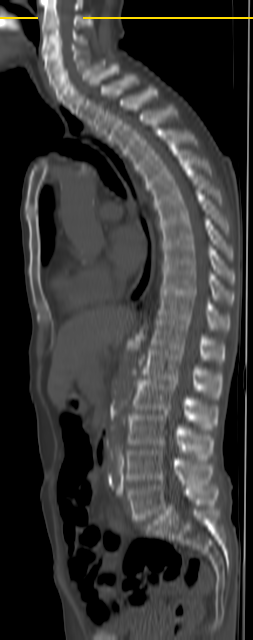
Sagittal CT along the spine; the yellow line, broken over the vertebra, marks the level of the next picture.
Level: C2.
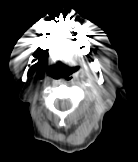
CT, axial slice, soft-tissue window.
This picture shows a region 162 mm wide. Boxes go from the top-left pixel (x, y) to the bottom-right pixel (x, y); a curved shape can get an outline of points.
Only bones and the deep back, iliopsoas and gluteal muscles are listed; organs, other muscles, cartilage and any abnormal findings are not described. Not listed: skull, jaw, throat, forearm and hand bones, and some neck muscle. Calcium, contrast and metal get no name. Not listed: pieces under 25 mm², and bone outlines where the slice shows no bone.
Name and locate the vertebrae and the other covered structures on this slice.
| Structure | Location |
|---|---|
| C2 vertebra | (44, 85) to (82, 125) |